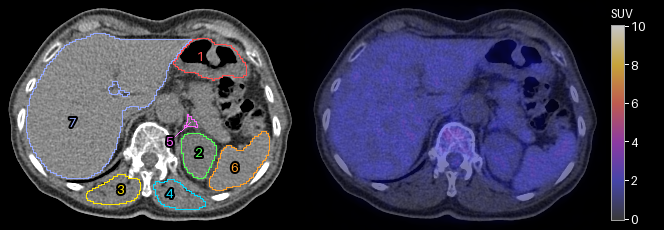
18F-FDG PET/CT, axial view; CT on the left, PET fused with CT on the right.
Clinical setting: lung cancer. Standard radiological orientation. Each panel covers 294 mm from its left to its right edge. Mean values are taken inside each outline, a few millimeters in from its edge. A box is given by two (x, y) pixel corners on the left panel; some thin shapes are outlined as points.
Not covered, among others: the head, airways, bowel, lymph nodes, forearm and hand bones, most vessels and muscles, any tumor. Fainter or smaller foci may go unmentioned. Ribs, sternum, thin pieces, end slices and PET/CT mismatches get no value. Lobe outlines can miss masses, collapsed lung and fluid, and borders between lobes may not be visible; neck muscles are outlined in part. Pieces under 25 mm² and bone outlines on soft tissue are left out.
The slice passes through the abdomen.
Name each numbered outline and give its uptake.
1: stomach, SUVmean 1.2
2: left kidney, SUVmean 1.8
3: right deep back muscles, SUVmean 0.6
4: left deep back muscles, SUVmean 0.6
5: left adrenal gland
6: spleen, SUVmean 2.0
7: liver, SUVmean 1.8
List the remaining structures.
Pancreas: (189, 82)-(229, 141); SUVmean 1.6
Aorta: (155, 98)-(182, 121); SUVmean 1.1
Inferior vena cava: (123, 107)-(137, 118)
Portal and splenic vein: (110, 88)-(117, 93)
Vertebrae (parts of two levels): (127, 122)-(171, 178) and (141, 171)-(151, 195); SUVmean 2.3
Right ribs: (44, 44)-(60, 60) and (26, 78)-(34, 90) and (18, 108)-(25, 129) and (29, 153)-(45, 173) and (67, 182)-(80, 189)
Left ribs: (247, 51)-(260, 64) and (266, 85)-(273, 100) and (274, 116)-(279, 133) and (250, 162)-(268, 183) and (213, 193)-(228, 200)